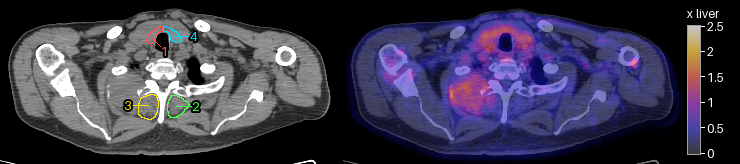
PET/CT with FDG, axial slice; left: CT; right: fused PET/CT.
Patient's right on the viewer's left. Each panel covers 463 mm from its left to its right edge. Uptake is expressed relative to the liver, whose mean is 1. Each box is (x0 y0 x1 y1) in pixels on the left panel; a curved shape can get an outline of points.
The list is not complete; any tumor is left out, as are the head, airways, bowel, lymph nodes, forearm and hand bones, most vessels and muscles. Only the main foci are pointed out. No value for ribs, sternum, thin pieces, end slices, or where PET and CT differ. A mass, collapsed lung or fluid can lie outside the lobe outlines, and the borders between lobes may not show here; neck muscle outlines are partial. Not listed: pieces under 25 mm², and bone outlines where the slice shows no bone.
The slice passes through the thoracic inlet.
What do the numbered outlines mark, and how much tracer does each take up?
1: right thyroid lobe
2: left deep back muscles, mean uptake 0.4 times the liver's
3: right deep back muscles, mean uptake 0.7 times the liver's
4: left thyroid lobe, mean uptake 1.2 times the liver's
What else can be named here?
Left clavicle: (195 20 209 31)
Right clavicle: (107 26 121 38)
Left humerus: (275 46 295 65); mean uptake 0.5 times the liver's
Right humerus: (36 44 64 76); mean uptake 0.6 times the liver's
Left scapula: outline 254,90 261,91 261,100 249,100 246,106 247,110 229,122 223,123 213,133 216,126 222,120 235,116 244,109
Right scapula: outline 64,69 68,70 67,74 74,89 80,111 91,122 103,127 109,138 106,138 99,128 95,128 87,123 81,114 77,112 77,101 74,100 72,96 61,96 51,83 56,75; mean uptake 0.6 times the liver's
Vertebrae (parts of three levels): (159 59 170 61) and (151 63 176 79) and outline 147,81 155,82 161,93 168,91 169,85 177,81 177,85 189,95 174,93 174,89 171,88 165,100 160,123 158,95 155,92 139,94 140,90 147,85; mean uptake 0.6 times the liver's
Right rib: (147 64 151 68) and (112 67 127 74)
Left ribs: (201 63 214 72) and (177 66 180 70) and (186 76 224 94)
A focus of increased uptake lies at the edge of the right thyroid lobe, at (159 28 166 30); peak uptake 1.5 times the liver's mean. A focus of increased uptake lies at the edge of the right thyroid lobe, at (139 30 155 40); peak uptake 1.5 times the liver's mean. Focal uptake in the lower neck, left of the midline, next to the left thyroid lobe, at (184 37 186 41): peak uptake 1.5 times the liver's mean. There is a focus of increased uptake in the lower neck, right of the midline, next to the right thyroid lobe (peak uptake 1.4 times the liver's mean), at (142 45 149 49).